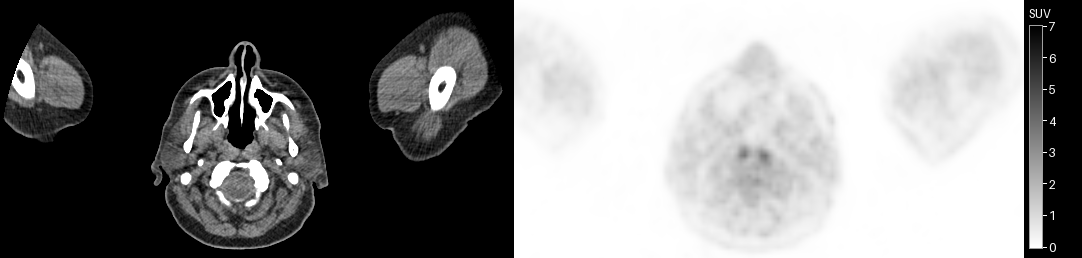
18F-FDG PET/CT, axial view; left: CT; right: PET, darker meaning more uptake.
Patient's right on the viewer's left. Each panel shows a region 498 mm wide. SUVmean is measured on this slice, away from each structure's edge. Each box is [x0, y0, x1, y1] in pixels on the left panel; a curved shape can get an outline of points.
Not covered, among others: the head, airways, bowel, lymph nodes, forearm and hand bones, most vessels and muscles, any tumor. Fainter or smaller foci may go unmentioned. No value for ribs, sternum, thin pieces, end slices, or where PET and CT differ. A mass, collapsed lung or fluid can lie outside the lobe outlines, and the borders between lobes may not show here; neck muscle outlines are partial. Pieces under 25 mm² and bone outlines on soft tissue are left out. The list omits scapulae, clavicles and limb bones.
Level of the upper cervical spine.
[{"structure": "cervical vertebra", "location": "[261, 184, 266, 190]"}]